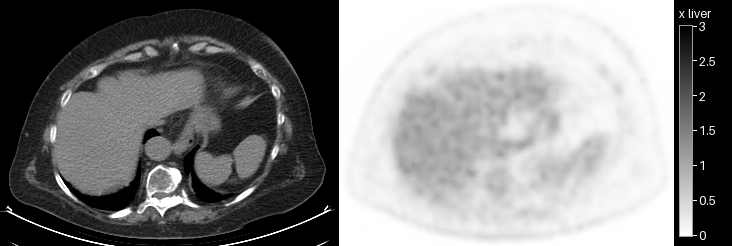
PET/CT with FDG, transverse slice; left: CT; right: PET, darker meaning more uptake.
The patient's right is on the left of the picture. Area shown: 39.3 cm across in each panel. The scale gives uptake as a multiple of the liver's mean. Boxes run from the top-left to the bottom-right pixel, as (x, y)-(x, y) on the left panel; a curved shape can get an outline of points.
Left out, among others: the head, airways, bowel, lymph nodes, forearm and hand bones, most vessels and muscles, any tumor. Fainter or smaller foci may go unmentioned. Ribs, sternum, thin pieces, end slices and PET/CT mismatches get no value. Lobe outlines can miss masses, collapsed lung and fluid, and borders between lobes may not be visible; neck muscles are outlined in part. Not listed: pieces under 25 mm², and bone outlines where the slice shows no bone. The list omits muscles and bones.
Level of the lung bases and upper abdomen.
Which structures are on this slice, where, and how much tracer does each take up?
[{"structure": "liver", "location": "(55, 69)-(200, 194)", "uptake": "here 1.0 times the whole liver's mean"}, {"structure": "left lower lobe", "location": "(192, 176)-(226, 202) and (185, 149)-(195, 173)"}, {"structure": "right lower lobe", "location": "outline (139, 169) (138, 185) (133, 198) (115, 211) (93, 207) (72, 191) (84, 196) (116, 194) (131, 185) and (144, 130)-(157, 141)"}, {"structure": "spleen", "location": "(195, 135)-(266, 185)", "uptake": "mean uptake 0.7 times the liver's"}, {"structure": "stomach", "location": "(189, 104)-(220, 134)"}, {"structure": "aorta", "location": "(145, 136)-(171, 159)", "uptake": "mean uptake 0.9 times the liver's"}, {"structure": "inferior vena cava", "location": "(143, 112)-(166, 127)", "uptake": "mean uptake 0.8 times the liver's"}]